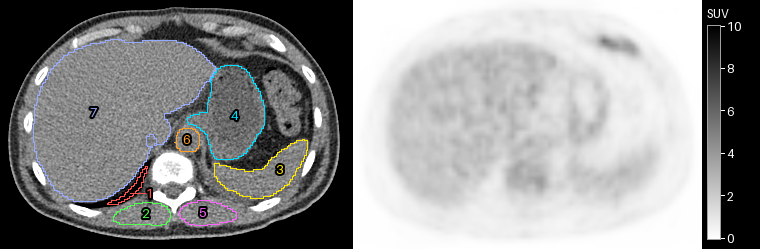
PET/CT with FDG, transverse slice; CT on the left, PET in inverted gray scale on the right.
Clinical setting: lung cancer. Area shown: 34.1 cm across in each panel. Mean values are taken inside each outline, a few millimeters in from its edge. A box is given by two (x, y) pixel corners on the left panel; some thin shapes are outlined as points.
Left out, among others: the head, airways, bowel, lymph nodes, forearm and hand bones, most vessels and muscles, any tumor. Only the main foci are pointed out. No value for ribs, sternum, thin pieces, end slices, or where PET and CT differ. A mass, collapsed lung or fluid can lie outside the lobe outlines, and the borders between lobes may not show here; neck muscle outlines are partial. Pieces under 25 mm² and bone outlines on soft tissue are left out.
Lower chest and upper abdomen.
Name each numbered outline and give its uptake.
1: right lower lobe
2: right deep back muscles, SUVmean 0.7
3: spleen, SUVmean 2.1
4: stomach, SUVmean 1.8
5: left deep back muscles, SUVmean 0.7
6: aorta, SUVmean 2.2
7: liver, SUVmean 2.3
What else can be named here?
Inferior vena cava: (147, 135)-(155, 145)
Vertebrae (parts of two levels): (154, 154)-(191, 182) and (181, 188)-(194, 196) and (154, 191)-(164, 196) and (152, 193)-(194, 212)
Right ribs: (36, 66)-(47, 84) and (25, 112)-(32, 130) and (33, 162)-(44, 184) and (70, 205)-(96, 215)
Left ribs: (271, 35)-(283, 50) and (302, 66)-(313, 81) and (314, 108)-(320, 125) and (302, 151)-(313, 175) and (254, 197)-(280, 210)
A focus of increased uptake lies in the lower chest or upper abdomen, left of the midline, at (248, 38)-(263, 46); peak SUV 5.3 in this picture.